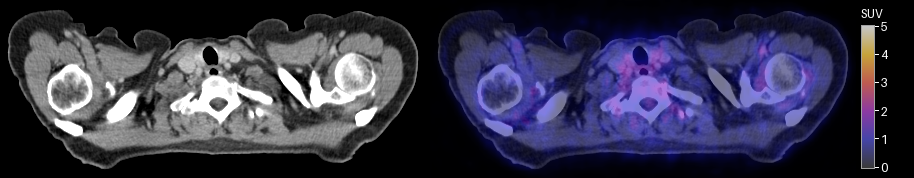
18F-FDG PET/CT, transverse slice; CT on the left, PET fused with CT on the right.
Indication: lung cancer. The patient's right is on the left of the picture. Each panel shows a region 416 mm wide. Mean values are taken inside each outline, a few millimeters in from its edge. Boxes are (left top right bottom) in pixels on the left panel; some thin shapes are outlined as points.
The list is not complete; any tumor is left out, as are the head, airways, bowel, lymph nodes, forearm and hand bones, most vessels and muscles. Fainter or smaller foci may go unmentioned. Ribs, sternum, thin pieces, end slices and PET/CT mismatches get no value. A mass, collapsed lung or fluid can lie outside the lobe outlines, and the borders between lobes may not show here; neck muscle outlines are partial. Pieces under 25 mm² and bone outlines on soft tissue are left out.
Level of the thoracic inlet.
| Structure | Location | Uptake |
|---|---|---|
| left thyroid lobe | (215 48 229 62) | - |
| right thyroid lobe | (193 48 204 66) | - |
| left deep back muscles | (227 112 252 137) | SUVmean about 0.9 |
| right deep back muscles | (182 114 213 136) | SUVmean about 1.0 |
| left clavicle | outline 280,71 285,72 300,86 312,106 304,105 288,88 | - |
| right clavicle | (104 94 134 123) | SUVmean about 0.8 |
| left humerus | (334 53 376 97) | SUVmean about 0.6 |
| right humerus | (48 64 91 115) | SUVmean about 0.7 |
| left scapula | (310 74 354 107) and (355 107 375 125) | SUVmean about 0.9 |
| right scapula | (55 118 81 134) | - |
| vertebrae (parts of two levels) | (202 77 217 87) and (182 80 241 120) | SUVmean about 1.3 |
| right rib | (171 94 190 110) | - |
| left rib | (240 88 270 103) | - |